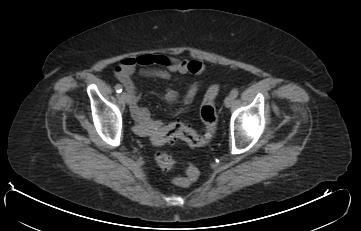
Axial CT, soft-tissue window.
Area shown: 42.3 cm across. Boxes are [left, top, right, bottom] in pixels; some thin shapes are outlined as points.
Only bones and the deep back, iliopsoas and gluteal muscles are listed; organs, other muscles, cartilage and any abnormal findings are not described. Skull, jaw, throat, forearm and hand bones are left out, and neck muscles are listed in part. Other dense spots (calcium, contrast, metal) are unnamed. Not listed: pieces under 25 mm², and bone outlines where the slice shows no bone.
The slice passes through the pelvis.
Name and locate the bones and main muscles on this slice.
[{"structure": "left ilium and acetabulum", "location": "[231, 94, 264, 153]"}, {"structure": "right ilium", "location": "[87, 85, 121, 145]"}, {"structure": "coccyx or lowest sacrum", "location": "[165, 197, 182, 204]"}, {"structure": "left gluteus maximus", "location": "outline 292,149 297,154 290,166 217,201 203,204 194,201 225,172 249,161"}, {"structure": "right gluteus maximus", "location": "outline 63,140 87,148 126,169 155,195 156,203 142,203 74,172 60,155 58,146"}, {"structure": "left gluteus medius", "location": "[267, 100, 304, 154]"}, {"structure": "right gluteus medius", "location": "[52, 93, 83, 144]"}, {"structure": "left gluteus minimus", "location": "outline 276,98 280,100 285,111 284,123 268,143 257,147 274,117"}, {"structure": "right gluteus minimus", "location": "outline 72,86 77,88 83,111 99,139 90,136 71,112 69,92"}, {"structure": "left iliopsoas", "location": "[231, 79, 272, 108]"}, {"structure": "right iliopsoas", "location": "outline 86,75 94,76 107,84 121,97 123,101 121,107 115,106 93,84 86,82 84,80"}]